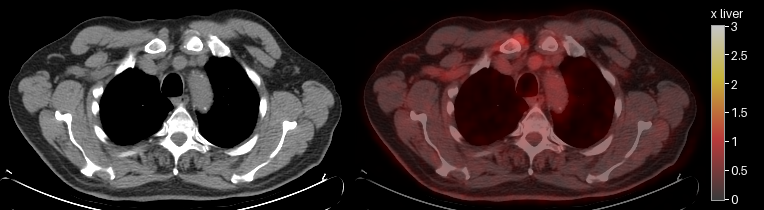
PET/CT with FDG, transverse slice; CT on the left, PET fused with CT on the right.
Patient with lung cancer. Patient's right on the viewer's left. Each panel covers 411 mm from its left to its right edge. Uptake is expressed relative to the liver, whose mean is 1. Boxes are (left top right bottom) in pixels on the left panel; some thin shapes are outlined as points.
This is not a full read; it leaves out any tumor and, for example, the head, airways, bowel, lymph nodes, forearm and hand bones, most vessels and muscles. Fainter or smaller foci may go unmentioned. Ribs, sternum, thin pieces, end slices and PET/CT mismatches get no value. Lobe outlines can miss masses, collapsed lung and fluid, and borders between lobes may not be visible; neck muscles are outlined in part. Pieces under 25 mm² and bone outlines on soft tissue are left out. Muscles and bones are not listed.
The slice passes through the chest.
The left lower lobe is at (198 117 250 147), mean uptake 0.2 times the liver's. Left upper lobe (201 57 259 132): mean uptake 0.3 times the liver's. Right upper lobe (100 69 172 145): mean uptake 0.3 times the liver's. Aorta at (189 75 211 111).